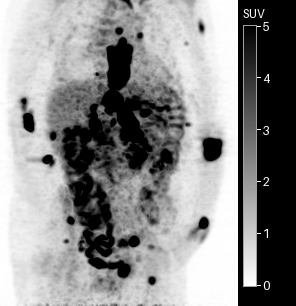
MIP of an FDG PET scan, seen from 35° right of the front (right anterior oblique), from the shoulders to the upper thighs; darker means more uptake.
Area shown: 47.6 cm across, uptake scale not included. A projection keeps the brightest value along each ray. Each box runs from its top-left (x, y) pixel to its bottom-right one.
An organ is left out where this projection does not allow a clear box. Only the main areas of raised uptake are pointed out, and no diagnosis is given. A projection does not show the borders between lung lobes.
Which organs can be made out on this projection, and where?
Organs that stand out:
- Left kidney: (111, 110) to (159, 180); peak over SUV 5, where the scale ends
- Right kidney: (53, 119) to (102, 184); peak over SUV 5, where the scale ends
Focal uptake at the level of the abdomen, 21 cm right of the midline, at (22, 112) to (35, 132): peak over SUV 5, where the scale ends. Focal uptake at the level of the abdomen, 20 cm right of the midline, at (40, 154) to (53, 164): peak over SUV 5, where the scale ends. An area of increased uptake lies in the chest, left of the midline, covering (105, 36) to (135, 90); peak over SUV 5, where the scale ends. Focal uptake over the left hip bone, at (128, 235) to (141, 247): peak over SUV 5, where the scale ends. Focal uptake at the level of the abdomen, 25 cm left of the midline, at (201, 137) to (223, 161): peak over SUV 5, where the scale ends. There is a focus of increased uptake over the liver (peak over SUV 5, where the scale ends), at (97, 90) to (124, 115).
Further increased uptake at (94, 151) to (115, 183) and (159, 147) to (174, 169) (brightest of these: peak over SUV 5, where the scale ends) lies outside the named organs, though on this projection it may overlap them. There is also increased uptake at (67, 173) to (115, 257), (89, 120) to (116, 148), (87, 256) to (108, 269) and (139, 108) to (168, 128) on this projection (brightest of these: peak over SUV 5, where the scale ends).